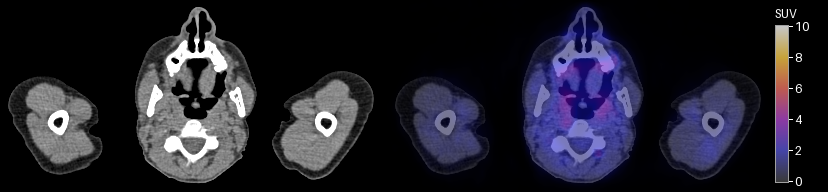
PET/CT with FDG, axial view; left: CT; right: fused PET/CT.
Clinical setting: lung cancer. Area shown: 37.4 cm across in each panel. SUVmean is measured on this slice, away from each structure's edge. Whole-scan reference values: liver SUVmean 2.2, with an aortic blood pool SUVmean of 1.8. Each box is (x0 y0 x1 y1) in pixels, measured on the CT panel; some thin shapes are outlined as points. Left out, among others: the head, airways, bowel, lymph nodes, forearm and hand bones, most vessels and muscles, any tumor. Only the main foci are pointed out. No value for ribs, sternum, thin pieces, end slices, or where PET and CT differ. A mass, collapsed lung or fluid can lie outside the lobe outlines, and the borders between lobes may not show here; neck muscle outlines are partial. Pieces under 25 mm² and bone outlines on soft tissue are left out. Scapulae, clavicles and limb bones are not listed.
Level of the upper cervical spine.
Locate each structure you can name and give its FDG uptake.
Cervical vertebrae (parts of two levels): (185 121 200 133) and outline 182,130 191,134 205,130 208,138 216,136 217,146 192,163 181,150 166,150 166,141 177,138 182,149 193,156 203,149 208,139 182,135
A focus of increased uptake lies at the level of the upper neck, over 4 cm in front of the spine, at (211 63 217 67); SUV up to 3.1 here.